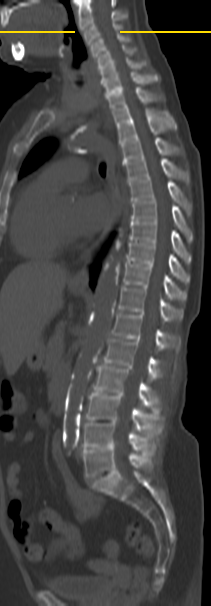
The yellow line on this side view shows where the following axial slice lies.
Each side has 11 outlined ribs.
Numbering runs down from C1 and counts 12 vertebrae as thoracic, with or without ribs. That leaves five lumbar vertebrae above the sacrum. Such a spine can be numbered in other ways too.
The slice is at C3.
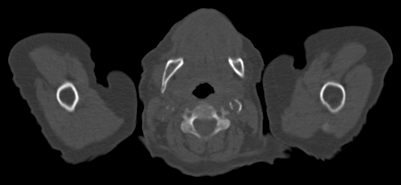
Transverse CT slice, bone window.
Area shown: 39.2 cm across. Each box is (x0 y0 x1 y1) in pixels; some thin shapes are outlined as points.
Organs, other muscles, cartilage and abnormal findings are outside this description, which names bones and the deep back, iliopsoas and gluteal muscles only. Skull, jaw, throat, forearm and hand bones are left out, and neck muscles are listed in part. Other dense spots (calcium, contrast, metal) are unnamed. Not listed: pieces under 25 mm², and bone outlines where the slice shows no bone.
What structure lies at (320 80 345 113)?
Left humerus.
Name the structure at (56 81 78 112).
Right humerus.
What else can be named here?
C3: (180 104 229 137)
Left scapula: (324 125 333 130)